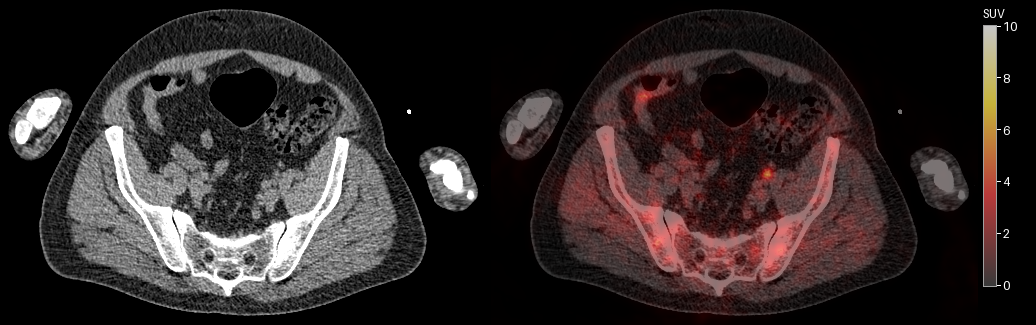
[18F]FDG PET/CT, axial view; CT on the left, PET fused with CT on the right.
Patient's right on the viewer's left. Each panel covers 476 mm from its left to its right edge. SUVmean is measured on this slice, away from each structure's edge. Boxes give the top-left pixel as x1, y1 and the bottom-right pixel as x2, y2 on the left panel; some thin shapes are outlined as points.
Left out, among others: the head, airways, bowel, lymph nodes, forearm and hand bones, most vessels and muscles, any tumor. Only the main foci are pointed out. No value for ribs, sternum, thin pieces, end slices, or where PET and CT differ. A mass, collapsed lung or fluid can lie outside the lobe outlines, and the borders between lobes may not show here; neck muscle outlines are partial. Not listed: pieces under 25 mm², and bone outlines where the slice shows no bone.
Pelvis.
Outlined structures:
- Left iliac artery: x1=262 y1=180 x2=270 y2=187
- Right iliac artery: x1=193 y1=173 x2=207 y2=179
- Left iliac vein: x1=263 y1=188 x2=278 y2=206; SUVmean about 1.5
- Right iliac vein: x1=188 y1=179 x2=204 y2=196; SUVmean about 1.2
- Left deep back muscles: x1=240 y1=282 x2=259 y2=295
- Right deep back muscles: x1=193 y1=277 x2=221 y2=292
- Left gluteus maximus: outline 373,239 384,240 385,247 381,258 372,266 296,295 277,295 279,288 309,267; SUVmean about 0.8
- Right gluteus maximus: outline 72,225 82,225 113,237 167,271 178,286 159,286 141,276 89,258 77,246; SUVmean about 0.5
- Left gluteus medius: outline 366,160 375,167 389,199 390,223 373,235 309,258 309,248 359,204; SUVmean about 1.0
- Right gluteus medius: outline 88,151 95,154 99,181 111,206 150,236 148,249 140,249 107,227 82,223 72,215 69,207 72,185 80,159; SUVmean about 1.4
- Left gluteus minimus: outline 350,150 355,150 365,160 355,202 341,218 325,224 323,220 334,209 342,193 346,154; SUVmean about 0.6
- Right gluteus minimus: outline 100,143 107,147 116,184 136,216 126,213 106,190 97,155; SUVmean about 1.1
- Left iliopsoas: x1=276 y1=139 x2=336 y2=213; SUVmean about 1.0
- Right iliopsoas: x1=125 y1=142 x2=185 y2=204; SUVmean about 0.9
- Left ilium: outline 337,137 347,139 349,146 335,206 313,231 292,272 274,281 269,274 286,230 286,220 307,213 322,195 336,158; SUVmean about 2.2
- Right ilium: outline 111,127 121,127 125,164 133,187 152,205 172,210 172,221 184,253 182,270 173,270 165,263 145,220 120,190 116,163 105,133; SUVmean about 2.4
- Sacrum: x1=174 y1=213 x2=284 y2=295; SUVmean about 2.0
Further areas of uptake in the abdomen or pelvis: x1=272 y1=170 x2=279 y2=177; peak SUV 5.3 in this picture.